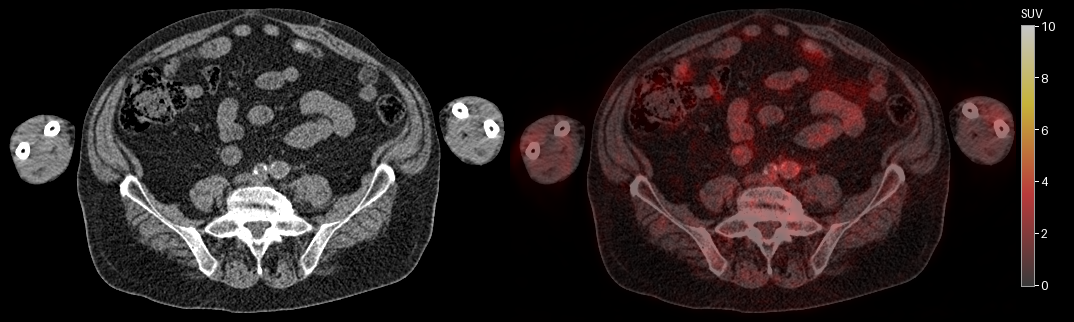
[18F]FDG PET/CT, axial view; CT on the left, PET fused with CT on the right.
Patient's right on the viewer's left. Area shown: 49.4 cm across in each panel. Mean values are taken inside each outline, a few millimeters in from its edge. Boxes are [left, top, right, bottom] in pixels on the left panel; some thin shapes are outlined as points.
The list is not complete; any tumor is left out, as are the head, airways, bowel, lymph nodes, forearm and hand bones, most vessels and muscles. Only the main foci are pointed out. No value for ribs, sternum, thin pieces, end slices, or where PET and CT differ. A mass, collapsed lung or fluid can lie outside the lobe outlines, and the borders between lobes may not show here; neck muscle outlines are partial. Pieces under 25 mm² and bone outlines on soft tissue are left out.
The slice passes through the pelvis.
Structures:
Left common iliac artery: [269, 161, 290, 177]; SUVmean about 2.6
Right common iliac artery: [252, 163, 267, 176]
Left common iliac vein: [252, 175, 267, 182]
Right common iliac vein: [234, 172, 250, 184]
Left deep back muscles: [266, 249, 297, 285]; SUVmean about 0.8
Right deep back muscles: [220, 249, 254, 285]; SUVmean about 1.0
Left gluteus medius: outline 388,191 393,191 394,197 385,224 373,236 344,253 325,257 334,235; SUVmean about 0.9
Right gluteus medius: outline 125,200 181,238 193,261 186,262 141,241 123,211 121,205; SUVmean about 0.8
Left psoas: [292, 175, 328, 204]; SUVmean about 1.0
Left iliacus: outline 368,171 371,171 370,185 358,204 341,216 323,220 322,215 333,208 343,195 353,191; SUVmean about 0.8
Right psoas: [192, 177, 225, 208]; SUVmean about 1.0
Right iliacus: [155, 203, 194, 224]; SUVmean about 0.8
Left ilium: outline 380,163 390,166 393,182 381,196 333,231 313,270 305,274 300,258 312,238 322,225 342,220 360,204; SUVmean about 1.0
Right ilium: outline 129,174 136,177 161,214 175,225 191,226 199,234 208,253 217,262 211,276 200,270 197,258 181,234 127,194 123,196 121,181; SUVmean about 1.1
Sacrum: [205, 206, 311, 256]; SUVmean about 1.2
Vertebra: [229, 186, 291, 210]; SUVmean about 1.2